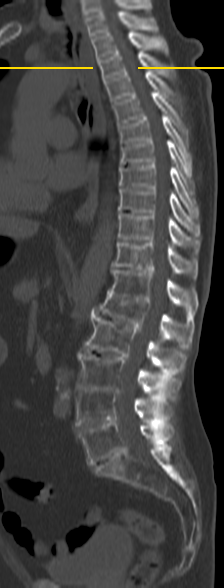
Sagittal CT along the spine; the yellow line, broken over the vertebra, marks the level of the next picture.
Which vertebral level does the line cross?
Level: T3.
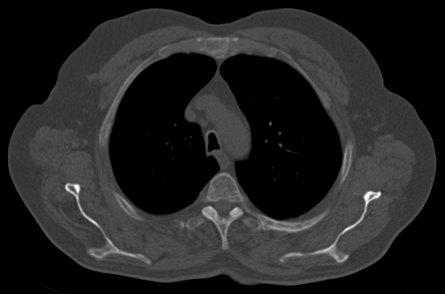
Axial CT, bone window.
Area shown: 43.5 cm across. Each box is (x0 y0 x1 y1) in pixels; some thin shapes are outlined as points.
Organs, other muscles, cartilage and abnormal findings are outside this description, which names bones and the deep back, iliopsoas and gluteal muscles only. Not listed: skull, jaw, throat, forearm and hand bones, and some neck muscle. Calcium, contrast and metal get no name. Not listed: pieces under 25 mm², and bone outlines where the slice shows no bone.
T3 vertebra: (206 173 241 201) and outline 203,213 216,214 220,219 223,217 227,219 234,214 242,213 227,226 225,231 227,247 225,249 222,247 222,236 216,223. Part of T4 at (245 219 259 229) and (186 217 202 227) and (202 206 216 213) and (230 208 241 215). Left 2nd rib at (282 53 329 107). Left 3rd rib: (339 143 350 185). Left 4th rib: outline 243,198 252,212 277,222 302,223 320,214 324,215 309,227 295,232 263,228 260,221 243,208. The right 2nd rib is at outline 160,49 161,58 143,67 124,89 113,113 107,141 100,145 100,129 123,83 145,60 158,54. Right 3rd rib: (114 193 142 219). Sternum at (199 37 235 57). Left scapula at outline 369,190 379,191 379,197 367,205 361,221 337,241 337,248 347,255 345,260 338,262 324,253 281,260 287,253 310,253 329,246 360,217 364,208 363,195. Right scapula: outline 69,182 77,183 80,186 79,203 81,208 100,226 112,243 123,251 142,254 149,262 117,253 103,257 90,254 89,249 101,248 106,241 101,230 81,213 75,197 65,189 65,185. Left deep back muscles at (230 223 264 249). The right deep back muscles are at (180 222 216 250).